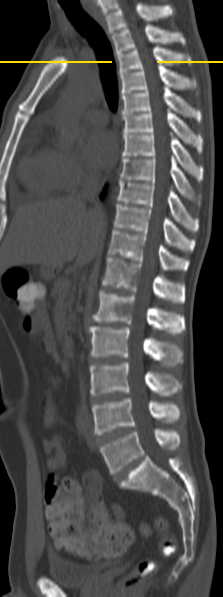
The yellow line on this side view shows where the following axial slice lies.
The line crosses the T3 vertebral body.
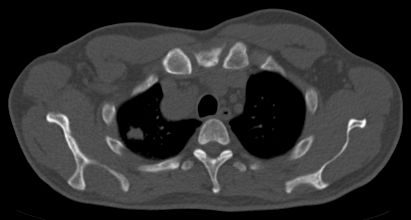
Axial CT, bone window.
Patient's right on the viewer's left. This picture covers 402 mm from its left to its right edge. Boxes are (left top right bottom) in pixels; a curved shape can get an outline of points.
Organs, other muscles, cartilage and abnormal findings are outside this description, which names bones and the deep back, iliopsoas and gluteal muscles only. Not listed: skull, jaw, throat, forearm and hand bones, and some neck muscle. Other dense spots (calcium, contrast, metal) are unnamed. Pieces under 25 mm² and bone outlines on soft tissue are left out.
[{"structure": "T3 vertebra", "location": "(198 118 228 143) and outline 195,151 200,154 205,152 210,158 231,152 231,157 221,163 216,172 219,190 213,191 209,172 193,154"}, {"structure": "part of T4", "location": "(181 161 191 168) and (233 163 245 170) and (221 151 229 154)"}, {"structure": "left 1st rib", "location": "(260 57 285 76)"}, {"structure": "left 2nd rib", "location": "(306 90 316 113)"}, {"structure": "left 3rd rib", "location": "(290 137 313 159)"}, {"structure": "left 4th rib", "location": "(250 163 259 168)"}, {"structure": "right 1st rib", "location": "(132 75 157 94)"}, {"structure": "right 2nd rib", "location": "(103 104 114 125)"}, {"structure": "right 3rd rib", "location": "(106 137 123 154)"}, {"structure": "right 4th rib", "location": "(140 157 181 171)"}, {"structure": "sternum", "location": "(193 43 226 66)"}, {"structure": "left clavicle", "location": "(222 42 248 68)"}, {"structure": "right clavicle", "location": "(160 48 191 74)"}, {"structure": "left scapula", "location": "outline 351,118 364,119 365,125 349,132 343,151 324,167 321,175 327,185 316,188 300,184 288,192 286,181 315,171 339,152 346,140 347,124"}, {"structure": "right scapula", "location": "outline 52,111 68,117 81,149 122,175 128,183 126,190 121,188 113,174 102,172 95,163 84,169 83,189 68,183 75,161 62,129 46,119"}, {"structure": "left deep back muscles", "location": "(220 164 249 190)"}, {"structure": "right deep back muscles", "location": "(175 164 208 188)"}]